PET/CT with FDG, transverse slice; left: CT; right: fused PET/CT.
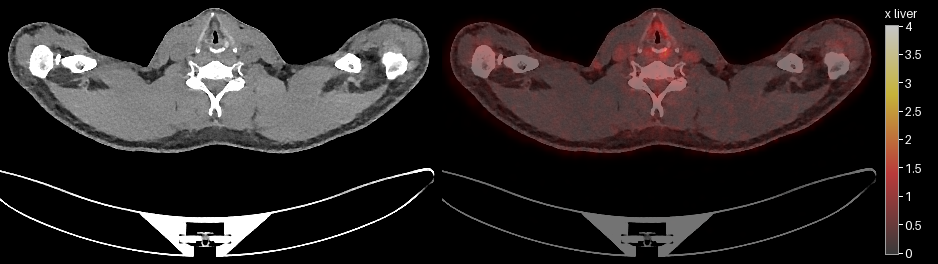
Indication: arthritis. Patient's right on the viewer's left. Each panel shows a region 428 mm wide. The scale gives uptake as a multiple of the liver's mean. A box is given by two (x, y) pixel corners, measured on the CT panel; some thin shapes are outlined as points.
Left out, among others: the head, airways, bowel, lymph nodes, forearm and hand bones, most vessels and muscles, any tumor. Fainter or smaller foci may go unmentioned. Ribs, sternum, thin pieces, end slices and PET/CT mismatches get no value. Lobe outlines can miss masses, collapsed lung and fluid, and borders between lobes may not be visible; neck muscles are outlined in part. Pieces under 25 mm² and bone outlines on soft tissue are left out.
The slice passes through the lower neck.
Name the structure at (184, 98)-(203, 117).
Right paraspinal muscles (part), about 0.3 x liver.
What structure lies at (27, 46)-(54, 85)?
Right scapula, about 0.4 x liver.
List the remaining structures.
Left clavicle: (331, 54)-(359, 71); about 0.2 x liver
Left paraspinal muscles (part): (223, 95)-(248, 121); about 0.3 x liver
Left scapula: (388, 47)-(409, 85); about 0.3 x liver
Cervical vertebrae (parts of two levels): (190, 61)-(240, 79) and (228, 77)-(244, 85) and (185, 81)-(204, 89) and (225, 84)-(243, 91); about 0.7 x liver
Right clavicle: (65, 54)-(100, 71); about 0.2 x liver